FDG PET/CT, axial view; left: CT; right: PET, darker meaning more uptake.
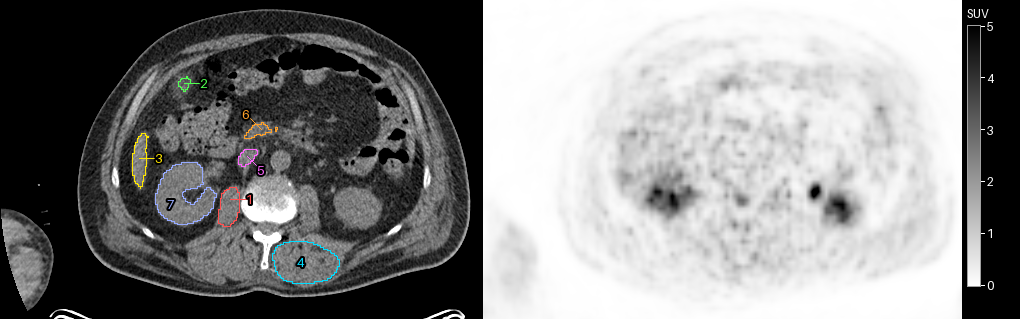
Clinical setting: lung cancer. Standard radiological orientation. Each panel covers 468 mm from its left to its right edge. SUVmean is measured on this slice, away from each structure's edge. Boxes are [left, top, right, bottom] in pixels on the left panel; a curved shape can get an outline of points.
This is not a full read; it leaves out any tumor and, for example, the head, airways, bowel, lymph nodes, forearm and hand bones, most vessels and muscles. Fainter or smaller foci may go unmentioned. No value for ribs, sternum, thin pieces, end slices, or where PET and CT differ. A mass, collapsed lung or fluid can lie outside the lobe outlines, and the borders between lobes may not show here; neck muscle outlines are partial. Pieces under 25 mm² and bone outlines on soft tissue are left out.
Abdomen.
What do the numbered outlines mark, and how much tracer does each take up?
1: right psoas, SUVmean about 0.6
2: gallbladder
3: liver
4: left deep back muscles, SUVmean about 0.7
5: inferior vena cava, SUVmean about 0.7
6: pancreas
7: right kidney, SUVmean about 2.3
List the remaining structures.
Left kidney: [334, 187, 380, 228]; SUVmean about 2.7
Aorta: [271, 150, 290, 170]; SUVmean about 1.0
Right deep back muscles: [191, 239, 259, 280]; SUVmean about 0.7
Left psoas: [300, 187, 317, 229]; SUVmean about 0.8
Vertebra: [241, 192, 295, 222] and outline 256,232 260,232 265,237 273,234 280,235 280,240 269,247 266,268 261,266 264,257 264,244 260,240 253,239 253,234
Right ribs: [112, 167, 117, 184] and [143, 227, 153, 237]
Left ribs: [425, 167, 430, 186] and [389, 224, 400, 234]
Increased uptake in or close to the left kidney lies at [328, 186, 336, 197] and [350, 201, 362, 211]; highest among them: peak over SUV 5, where the scale ends. On PET there is increased uptake at [171, 189, 178, 195] and [186, 193, 194, 206], in or next to the right kidney (highest among them: peak over SUV 5, where the scale ends).